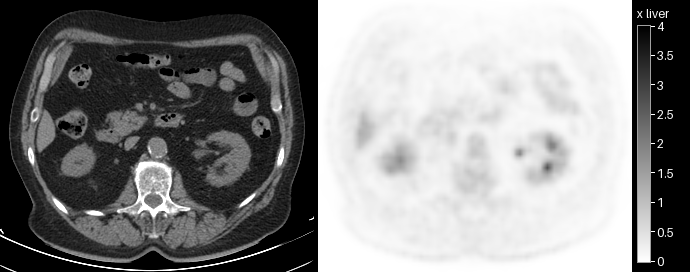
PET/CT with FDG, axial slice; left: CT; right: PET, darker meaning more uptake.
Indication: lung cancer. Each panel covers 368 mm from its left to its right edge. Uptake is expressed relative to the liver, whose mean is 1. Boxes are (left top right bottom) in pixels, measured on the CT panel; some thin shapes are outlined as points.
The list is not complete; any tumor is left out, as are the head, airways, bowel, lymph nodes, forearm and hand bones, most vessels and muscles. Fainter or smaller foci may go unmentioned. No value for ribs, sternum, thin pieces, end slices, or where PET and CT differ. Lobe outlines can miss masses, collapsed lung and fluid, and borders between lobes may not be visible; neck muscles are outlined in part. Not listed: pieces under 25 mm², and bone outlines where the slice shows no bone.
Abdominal level.
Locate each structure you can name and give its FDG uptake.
| Structure | Location | Uptake |
|---|---|---|
| left kidney | (206 130 250 186) | mean uptake 1.1 times the liver's |
| right kidney | (61 143 95 177) | mean uptake 1.3 times the liver's |
| liver | (37 110 55 150) | here 1.1 times the whole liver's mean |
| pancreas | (107 110 145 134) | mean uptake 0.6 times the liver's |
| aorta | (147 137 167 158) | mean uptake 0.8 times the liver's |
| inferior vena cava | (124 135 137 149) | - |
| left deep back muscles | (161 212 221 246) | mean uptake 0.3 times the liver's |
| right deep back muscles | (78 217 146 244) | mean uptake 0.3 times the liver's |
| left psoas | (175 179 183 197) | - |
| right psoas | (123 184 132 200) | - |
| vertebra | (118 162 188 217) | mean uptake 0.7 times the liver's |
| right ribs | (31 108 37 120) and (28 148 33 163) and (53 198 65 212) and (86 211 102 215) | - |
| left ribs | (278 148 283 165) and (240 194 254 206) | - |
Increased uptake in or close to the left kidney lies at (227 164 232 170); peak uptake 2.7 times the liver's mean.